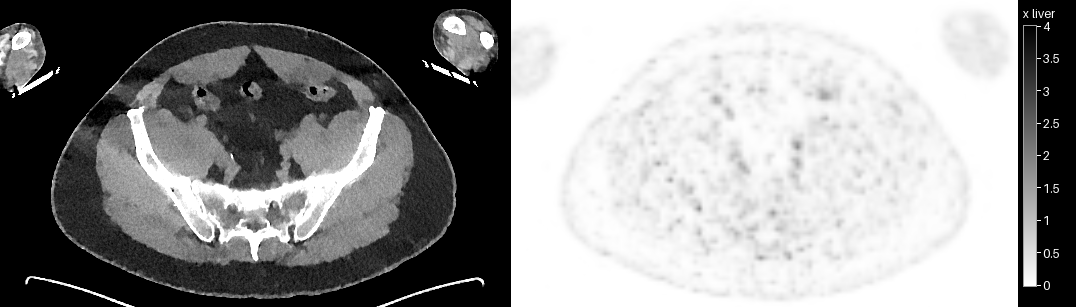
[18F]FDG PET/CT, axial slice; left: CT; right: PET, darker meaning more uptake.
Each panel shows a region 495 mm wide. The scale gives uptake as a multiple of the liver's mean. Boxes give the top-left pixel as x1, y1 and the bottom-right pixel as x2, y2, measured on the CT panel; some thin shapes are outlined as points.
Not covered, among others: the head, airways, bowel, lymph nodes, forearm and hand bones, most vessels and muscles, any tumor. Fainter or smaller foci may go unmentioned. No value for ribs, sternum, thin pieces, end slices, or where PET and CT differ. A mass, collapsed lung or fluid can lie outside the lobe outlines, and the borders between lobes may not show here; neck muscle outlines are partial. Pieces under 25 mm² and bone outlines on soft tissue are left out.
Pelvic level.
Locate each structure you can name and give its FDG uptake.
Left iliac artery at x1=301 y1=115 x2=314 y2=127. Right iliac artery at x1=195 y1=115 x2=207 y2=125. Left iliac vein at x1=281 y1=138 x2=291 y2=157. Right iliac vein: x1=215 y1=148 x2=230 y2=167. Left deep back muscles x1=263 y1=240 x2=287 y2=259: mean uptake 0.5 times the liver's. The right deep back muscles are at x1=223 y1=238 x2=248 y2=259, mean uptake 0.2 times the liver's. Left gluteus maximus, x1=298 y1=205 x2=396 y2=261, mean uptake 0.2 times the liver's. Right gluteus maximus outline 106,197 120,201 163,228 196,240 208,249 210,257 189,259 143,241 109,214 103,202: mean uptake 0.2 times the liver's. Left gluteus medius outline 400,126 410,141 410,165 400,187 368,207 337,221 326,222 335,203 383,165 392,137: mean uptake 0.2 times the liver's. Right gluteus medius outline 107,134 111,135 123,167 141,185 170,201 179,212 179,221 174,224 163,221 114,196 101,185 97,148 98,141: mean uptake 0.2 times the liver's. Left gluteus minimus, outline 383,118 388,118 393,125 393,136 384,162 373,174 358,180 374,160, mean uptake 0.2 times the liver's. The right gluteus minimus is at outline 121,121 125,121 130,129 134,157 157,187 135,177 121,162 115,133, mean uptake 0.3 times the liver's. The left iliopsoas is at x1=292 y1=108 x2=370 y2=173, mean uptake 0.3 times the liver's. The right iliopsoas is at x1=147 y1=111 x2=216 y2=174, mean uptake 0.2 times the liver's. The left ilium is at outline 370,107 384,110 375,140 374,159 366,170 341,188 314,233 296,239 296,225 315,190 313,179 337,173 353,158 367,127, mean uptake 0.3 times the liver's. Right ilium outline 138,107 142,108 140,113 152,152 173,174 186,177 191,183 189,187 195,202 211,223 211,241 196,236 167,191 141,166 127,116 130,108: mean uptake 0.4 times the liver's. Sacrum x1=192 y1=180 x2=314 y2=258: mean uptake 0.3 times the liver's.